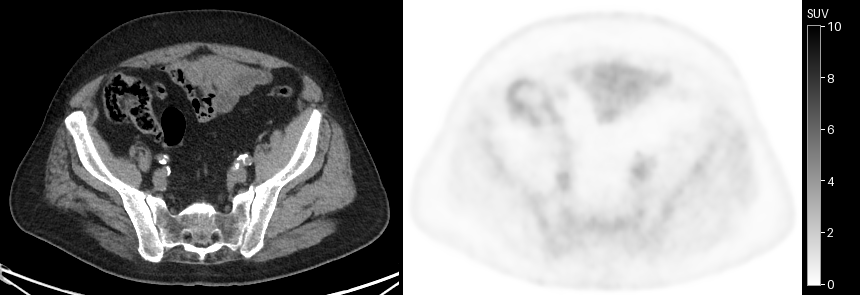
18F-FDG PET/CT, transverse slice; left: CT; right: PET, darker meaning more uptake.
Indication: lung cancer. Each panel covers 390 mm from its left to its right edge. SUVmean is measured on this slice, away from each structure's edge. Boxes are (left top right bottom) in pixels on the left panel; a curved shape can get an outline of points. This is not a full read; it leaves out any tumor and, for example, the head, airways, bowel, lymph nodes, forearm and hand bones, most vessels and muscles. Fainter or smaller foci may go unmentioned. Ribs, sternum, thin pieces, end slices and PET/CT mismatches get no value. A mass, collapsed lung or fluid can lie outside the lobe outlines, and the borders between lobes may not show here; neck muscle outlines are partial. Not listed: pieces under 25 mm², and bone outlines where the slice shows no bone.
The slice passes through the pelvis.
| Structure | Location | Uptake |
|---|---|---|
| left iliac artery | (240 155 251 165) | - |
| right iliac artery | (156 155 167 163) | - |
| left iliac vein | (230 167 247 181) | - |
| right iliac vein | (152 170 165 184) | - |
| left deep back muscles | (213 252 231 262) | - |
| right deep back muscles | (170 249 194 262) | SUVmean 0.8 |
| left gluteus maximus | (262 221 333 257) | SUVmean 0.8 |
| right gluteus maximus | (82 224 134 259) | SUVmean 0.6 |
| left gluteus medius | outline 337,135 344,140 347,151 349,198 280,232 272,232 270,223 277,209 323,172 | SUVmean 1.0 |
| right gluteus medius | outline 53,157 61,159 77,184 121,209 130,221 131,233 119,231 94,214 67,210 51,202 46,194 46,171 | SUVmean 0.6 |
| left gluteus minimus | outline 322,122 331,127 333,134 321,168 310,179 286,189 287,184 312,161 | SUVmean 1.1 |
| right gluteus minimus | outline 66,136 79,162 108,187 115,198 77,178 69,165 64,143 | SUVmean 0.8 |
| left iliopsoas | (253 109 311 180) | SUVmean 0.7 |
| right iliopsoas | (92 134 150 185) | SUVmean 0.6 |
| left ilium | outline 314,110 321,117 313,158 304,170 281,187 262,245 250,256 245,256 240,249 252,216 255,189 289,162 | SUVmean 1.5 |
| right ilium | outline 74,112 81,112 84,116 87,133 102,163 118,179 144,195 162,247 158,261 147,260 140,254 137,232 120,194 91,174 80,160 65,123 | SUVmean 1.4 |
| sacrum | (146 191 253 258) | SUVmean 1.7 |